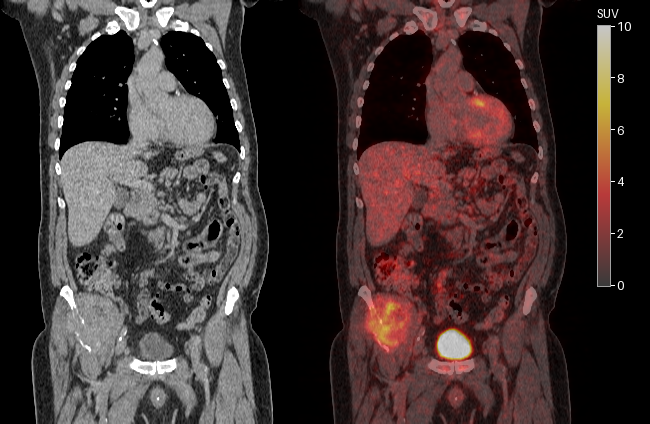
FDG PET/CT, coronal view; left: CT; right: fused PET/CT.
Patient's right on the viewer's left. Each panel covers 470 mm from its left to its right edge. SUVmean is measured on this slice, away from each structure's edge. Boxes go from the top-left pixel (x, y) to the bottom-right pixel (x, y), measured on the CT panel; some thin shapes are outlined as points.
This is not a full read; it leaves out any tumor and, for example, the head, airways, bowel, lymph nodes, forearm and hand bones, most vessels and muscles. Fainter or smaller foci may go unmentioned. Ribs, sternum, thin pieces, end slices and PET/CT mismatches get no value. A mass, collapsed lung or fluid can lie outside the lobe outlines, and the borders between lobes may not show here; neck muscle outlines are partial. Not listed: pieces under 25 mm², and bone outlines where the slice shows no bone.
The plane lies in the middle of the trunk.
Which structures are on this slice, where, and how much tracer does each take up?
Outlined structures:
Urinary bladder: (140, 332) to (172, 359); peak over SUV 10, where the scale ends
Gallbladder: (115, 193) to (123, 207); SUVmean about 1.1
Liver: (60, 143) to (146, 245) and (139, 152) to (153, 158); SUVmean about 2.2
Left lower lobe: (229, 143) to (239, 151) and (214, 139) to (222, 142)
Right lower lobe: outline (73, 124) (91, 126) (112, 137) (128, 136) (126, 137) (126, 142) (122, 143) (108, 142) (107, 140) (82, 140) (65, 149) (60, 158) (59, 146) (63, 129) (69, 128); SUVmean about 0.3
Right middle lobe: (63, 96) to (128, 136); SUVmean about 0.4
Left upper lobe: (161, 32) to (238, 143); SUVmean about 0.3
Right upper lobe: (65, 32) to (132, 106); SUVmean about 0.3
Pancreas: (131, 191) to (158, 222) and (160, 167) to (177, 179); SUVmean about 1.8
Stomach: (174, 146) to (203, 160); SUVmean about 2.0
Myocardium: outline (180, 94) (189, 94) (203, 99) (213, 114) (215, 120) (214, 132) (205, 142) (185, 145) (184, 143) (169, 142) (164, 138) (160, 120) (170, 133) (182, 139) (199, 139) (206, 134) (209, 128) (206, 111) (198, 102) (194, 100) (171, 102) (170, 98); SUVmean about 2.5
Right atrium: (129, 101) to (159, 140); SUVmean about 1.5
Left ventricle: (159, 99) to (208, 138); SUVmean about 2.4
Aorta: (137, 47) to (166, 110); SUVmean about 1.4
Left external iliac or femoral artery: (193, 334) to (200, 344)
Right external iliac artery: (119, 326) to (126, 339)
Left external iliac or femoral vein: (188, 338) to (201, 370); SUVmean about 1.3
Right external iliac or femoral vein: (117, 338) to (126, 354)
Inferior vena cava: (126, 133) to (148, 157); SUVmean about 1.2
Portal and splenic vein: (112, 176) to (152, 192) and (165, 182) to (170, 187); SUVmean about 2.0
Pulmonary artery: (156, 71) to (175, 89); SUVmean about 1.2
Right gluteus medius: (52, 308) to (62, 344); SUVmean about 1.1
Right gluteus minimus: (62, 300) to (73, 344); SUVmean about 1.6
Left iliopsoas: (203, 302) to (226, 365); SUVmean about 1.0
Right iliopsoas: outline (82, 295) (97, 296) (109, 304) (113, 304) (120, 315) (116, 337) (103, 356) (100, 372) (94, 380) (85, 378) (82, 364) (85, 360) (93, 357) (97, 345) (106, 339) (107, 326) (111, 320) (111, 315) (106, 303) (100, 303) (95, 299) (85, 299) and (76, 296) to (79, 305) and (82, 302) to (84, 307); SUVmean about 1.5
Left ilium: (225, 285) to (237, 314); SUVmean about 1.7
Left pubic bone: (157, 358) to (175, 374); SUVmean about 2.4
Right pubic bone: (129, 358) to (155, 374); SUVmean about 2.2
Right ilium: outline (63, 285) (67, 285) (71, 291) (76, 308) (76, 316) (78, 317) (78, 322) (77, 322) (77, 317) (74, 314) (73, 316) (68, 300) (65, 299) (64, 295) (60, 294) and (80, 317) to (83, 324); SUVmean about 1.2
Right hip bone: (80, 340) to (89, 350)
Left clavicle: (156, 8) to (172, 27); SUVmean about 1.9
Right clavicle: (115, 8) to (138, 29); SUVmean about 1.4
Right ribs: (105, 21) to (118, 33) and (92, 34) to (98, 38) and (77, 47) to (83, 53) and (70, 62) to (75, 70) and (65, 81) to (70, 89) and (60, 98) to (64, 106) and (58, 116) to (62, 127) and (54, 139) to (59, 149) and (56, 163) to (59, 173) and (58, 197) to (64, 205)
Left ribs: (176, 21) to (185, 31) and (192, 30) to (198, 35) and (206, 43) to (211, 50) and (218, 60) to (224, 68) and (223, 79) to (228, 87) and (230, 99) to (236, 110) and (235, 122) to (241, 130) and (240, 146) to (243, 158) and (234, 173) to (239, 183)
There is also increased uptake at (70, 302) to (108, 346) (peak SUV 6.8 in this picture).